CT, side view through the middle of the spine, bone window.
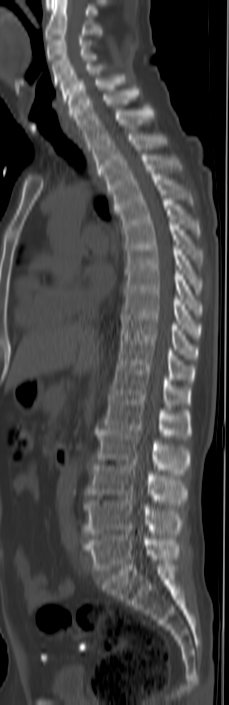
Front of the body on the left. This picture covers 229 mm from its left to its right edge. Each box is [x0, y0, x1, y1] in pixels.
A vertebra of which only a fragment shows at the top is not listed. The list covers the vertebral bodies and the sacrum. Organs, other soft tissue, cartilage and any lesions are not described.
Vertebral levels from the top down:
C2: [45, 0, 67, 39] (cut by the top edge)
C3: [47, 40, 66, 56]
C4: [53, 58, 69, 76]
C5: [60, 74, 78, 94]
C6: [68, 89, 86, 109]
C7: [74, 105, 95, 124]
T1: [85, 124, 107, 144]
T2: [94, 143, 119, 165]
T3: [105, 163, 131, 185]
T4: [113, 183, 141, 204]
T5: [120, 203, 148, 224]
T6: [126, 223, 155, 244]
T7: [128, 245, 158, 264]
T8: [128, 265, 159, 289]
T9: [125, 290, 159, 314]
T10: [122, 315, 156, 339]
T11: [119, 340, 154, 364]
T12: [114, 370, 148, 394]
L1: [106, 400, 143, 429]
L2: [99, 430, 136, 459]
L3: [94, 465, 133, 494]
L4: [88, 505, 131, 529]
L5: [92, 535, 132, 569]
Sacrum and coccyx: [101, 565, 199, 694]